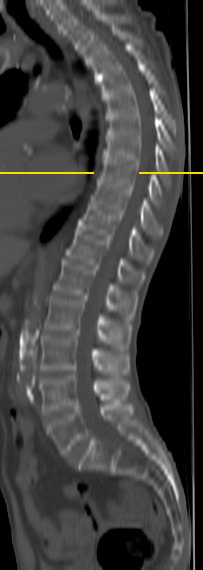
Sagittal CT along the spine; the yellow line, broken over the vertebra, marks the level of the next picture.
Level: T9.
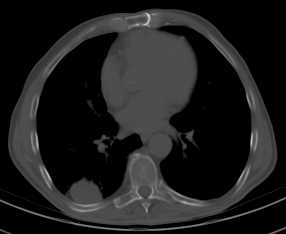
Axial CT, bone window.
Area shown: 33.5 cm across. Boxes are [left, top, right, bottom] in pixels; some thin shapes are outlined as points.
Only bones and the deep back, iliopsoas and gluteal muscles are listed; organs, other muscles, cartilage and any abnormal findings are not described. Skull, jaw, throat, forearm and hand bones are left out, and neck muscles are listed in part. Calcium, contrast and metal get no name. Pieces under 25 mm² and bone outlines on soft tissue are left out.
Structures:
Part of T8: [142, 202, 149, 210]
T9 vertebra: outline 136,154 151,159 156,169 156,188 170,198 170,202 148,198 151,188 140,185 136,191 142,198 120,208 115,206 132,188 129,165
Left 5th rib: [212, 40, 236, 67]
Left 6th rib: [247, 92, 254, 110]
Left 7th rib: [250, 130, 257, 151]
Left 8th rib: [234, 167, 249, 193]
Left 9th rib: outline 159,182 173,192 197,200 202,204 193,205 176,200 159,187
Right 5th rib: [44, 53, 63, 75]
Right 6th rib: [30, 97, 37, 118]
Right 7th rib: [31, 133, 38, 154]
Right 8th rib: [40, 166, 52, 190]
Right 9th rib: [72, 203, 104, 211]
Sternum: [124, 13, 151, 28]
Left deep back muscles: [151, 202, 186, 217]
Right deep back muscles: [106, 204, 142, 217]